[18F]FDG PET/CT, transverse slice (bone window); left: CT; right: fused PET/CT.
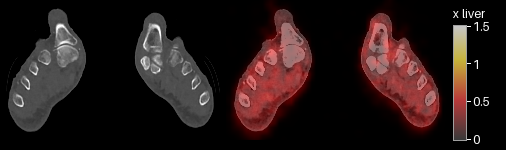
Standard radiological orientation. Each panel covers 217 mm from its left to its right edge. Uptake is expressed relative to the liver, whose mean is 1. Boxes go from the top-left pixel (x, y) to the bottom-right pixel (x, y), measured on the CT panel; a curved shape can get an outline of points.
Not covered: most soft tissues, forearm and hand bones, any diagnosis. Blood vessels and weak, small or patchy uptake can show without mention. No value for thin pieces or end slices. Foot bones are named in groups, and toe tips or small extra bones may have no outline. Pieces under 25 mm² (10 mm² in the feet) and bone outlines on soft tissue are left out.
The slice passes through the ankles or feet.
Structures:
Left metatarsal bones: (141, 50) to (163, 72) and (169, 48) to (191, 75) and (199, 90) to (209, 104) and (192, 76) to (200, 89); mean uptake 0.2 times the liver's
Right metatarsal bones: (55, 44) to (78, 66) and (38, 48) to (51, 64) and (13, 93) to (23, 107) and (29, 62) to (39, 75) and (21, 76) to (29, 89); mean uptake 0.2 times the liver's
Left toe bones: (144, 19) to (161, 50) and (172, 44) to (177, 47); mean uptake 0.2 times the liver's
Right toe bones: (55, 19) to (75, 43)